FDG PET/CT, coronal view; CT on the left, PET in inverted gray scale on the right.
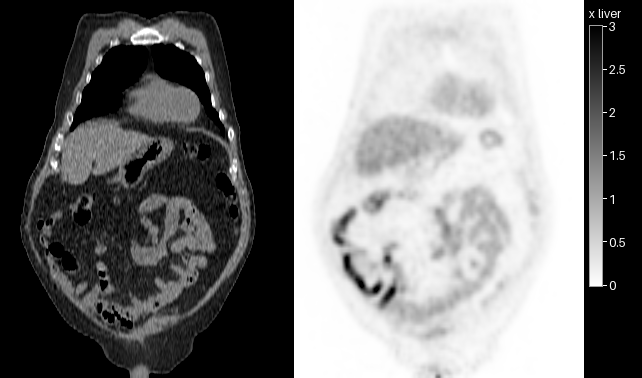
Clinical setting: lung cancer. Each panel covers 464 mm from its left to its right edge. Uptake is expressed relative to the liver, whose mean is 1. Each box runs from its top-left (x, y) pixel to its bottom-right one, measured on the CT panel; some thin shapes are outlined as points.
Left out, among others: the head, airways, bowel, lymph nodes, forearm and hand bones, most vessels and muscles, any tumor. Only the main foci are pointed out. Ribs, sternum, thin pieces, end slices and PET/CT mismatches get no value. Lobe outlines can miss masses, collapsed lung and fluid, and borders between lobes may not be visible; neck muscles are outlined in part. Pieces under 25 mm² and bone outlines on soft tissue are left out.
The plane lies in the front part of the trunk.
| Structure | Location | Uptake |
|---|---|---|
| liver | (61, 122) to (152, 183) | mean uptake on this slice 0.9 times the whole liver's mean |
| right middle lobe | (72, 78) to (132, 127) | mean uptake 0.2 times the liver's |
| left upper lobe | outline (156, 44) (162, 44) (163, 47) (178, 47) (183, 53) (193, 56) (197, 65) (202, 69) (203, 77) (208, 87) (210, 105) (212, 109) (215, 109) (222, 125) (223, 133) (221, 133) (217, 122) (207, 115) (207, 109) (204, 108) (204, 103) (195, 90) (191, 90) (191, 87) (187, 86) (186, 83) (179, 83) (178, 80) (170, 80) (169, 77) (163, 77) (162, 74) (159, 74) (155, 68) (152, 55) (152, 47) (155, 47) | mean uptake 0.2 times the liver's |
| right upper lobe | (90, 47) to (146, 83) | mean uptake 0.2 times the liver's |
| stomach | (112, 137) to (173, 186) | mean uptake 0.5 times the liver's |
| myocardium | (163, 87) to (200, 124) | - |
| left ventricle | (170, 91) to (195, 118) | mean uptake 0.8 times the liver's |
| right ventricle | (130, 75) to (171, 124) | mean uptake 0.6 times the liver's |
| sternum | (131, 28) to (162, 43) | - |
| right ribs | (97, 56) to (102, 61) and (86, 75) to (90, 80) and (76, 94) to (80, 102) and (67, 112) to (72, 121) | - |
| left ribs | (176, 44) to (183, 49) and (196, 56) to (200, 65) and (205, 72) to (208, 80) and (211, 94) to (214, 105) and (219, 109) to (223, 121) and (228, 128) to (233, 140) | - |
There is also increased uptake at (50, 253) to (86, 293), (89, 287) to (101, 302), (47, 216) to (55, 224), (41, 234) to (48, 243) and (92, 256) to (95, 261) (highest among them: peak over 3 x liver, where the scale ends), outside the named organs.